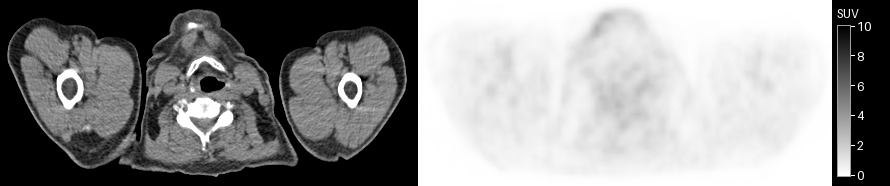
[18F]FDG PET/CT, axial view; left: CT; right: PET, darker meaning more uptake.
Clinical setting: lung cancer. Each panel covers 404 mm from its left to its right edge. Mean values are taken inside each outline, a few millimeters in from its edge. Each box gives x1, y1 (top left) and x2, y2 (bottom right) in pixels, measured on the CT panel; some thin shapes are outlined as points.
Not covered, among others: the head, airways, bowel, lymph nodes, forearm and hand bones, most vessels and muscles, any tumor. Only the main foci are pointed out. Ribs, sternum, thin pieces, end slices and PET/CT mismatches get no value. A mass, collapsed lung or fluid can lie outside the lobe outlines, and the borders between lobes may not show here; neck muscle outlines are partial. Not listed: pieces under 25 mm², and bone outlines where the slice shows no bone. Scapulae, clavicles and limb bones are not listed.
Middle of the neck.
Left deep back muscles (part) x1=214 y1=129 x2=238 y2=153: SUVmean 1.3. Right deep back muscles (part), x1=173 y1=137 x2=197 y2=153, SUVmean 1.2. The cervical vertebrae (parts of two levels) are at outline 182,99 188,104 197,99 210,99 219,104 218,112 211,116 188,115 188,105 182,105 182,115 197,130 205,134 210,131 204,146 195,130 177,121 179,113 174,105 and x1=225 y1=102 x2=231 y2=107 and x1=217 y1=111 x2=231 y2=123 and x1=212 y1=121 x2=230 y2=129, SUVmean 2.0.
A focus of increased uptake lies in the middle of the neck, right of the midline, in front of the spine, at x1=176 y1=25 x2=181 y2=34; peak SUV 2.9 in this picture.